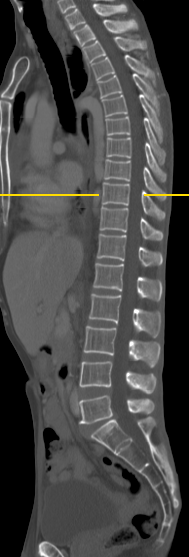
The yellow line on this side view shows where the following axial slice lies.
The slice is at T10.
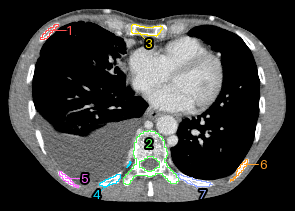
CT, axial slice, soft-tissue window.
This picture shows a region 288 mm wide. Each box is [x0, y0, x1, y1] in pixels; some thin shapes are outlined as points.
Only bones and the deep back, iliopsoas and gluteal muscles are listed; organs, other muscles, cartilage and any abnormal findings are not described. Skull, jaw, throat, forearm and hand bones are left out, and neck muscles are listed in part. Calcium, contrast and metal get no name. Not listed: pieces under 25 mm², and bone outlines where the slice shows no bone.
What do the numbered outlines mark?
1: right 5th rib
2: T10 vertebra
3: sternum
4: right 10th rib
5: right 9th rib
6: left 9th rib
7: left 10th rib
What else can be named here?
Part of T9: [148, 182, 152, 195]
Left 5th rib: [237, 33, 253, 49]
Left 6th rib: [257, 68, 264, 83]
Left 7th rib: [259, 97, 264, 112]
Left 8th rib: [256, 124, 259, 141]
Right 6th rib: [26, 65, 33, 81]
Right 7th rib: [30, 102, 35, 118]
Right 8th rib: [36, 131, 45, 153]
Left deep back muscles: [154, 179, 195, 198]
Right deep back muscles: [108, 179, 146, 196]